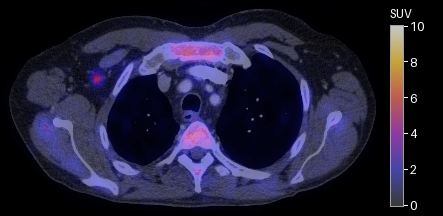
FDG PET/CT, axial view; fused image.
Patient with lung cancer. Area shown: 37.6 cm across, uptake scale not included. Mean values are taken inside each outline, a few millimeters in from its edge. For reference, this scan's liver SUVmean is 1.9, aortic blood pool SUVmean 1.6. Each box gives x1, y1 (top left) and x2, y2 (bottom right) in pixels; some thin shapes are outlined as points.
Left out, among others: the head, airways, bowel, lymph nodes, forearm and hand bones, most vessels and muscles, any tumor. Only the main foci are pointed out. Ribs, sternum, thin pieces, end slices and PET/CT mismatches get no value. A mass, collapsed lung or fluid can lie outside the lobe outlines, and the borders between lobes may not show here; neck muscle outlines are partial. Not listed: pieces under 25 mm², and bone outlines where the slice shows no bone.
Thoracic level.
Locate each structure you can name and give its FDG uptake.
On this slice:
- Left lower lobe: x1=240 y1=159 x2=272 y2=167
- Left upper lobe: x1=218 y1=53 x2=302 y2=161; SUVmean 0.4, well below the liver
- Right upper lobe: x1=109 y1=74 x2=179 y2=164; SUVmean 0.4, well below the liver
- Left deep back muscles: x1=203 y1=170 x2=234 y2=192; SUVmean 1.1
- Right deep back muscles: x1=160 y1=168 x2=192 y2=190; SUVmean 0.8
- Left scapula: outline 334,111 340,112 341,117 327,130 320,150 304,164 301,171 302,179 293,182 293,178 305,160 319,148 323,140 327,118
- Right scapula: outline 55,118 70,121 78,153 97,175 116,185 116,193 84,181 90,172 75,152 68,131 54,124
- Sternum: x1=165 y1=41 x2=224 y2=62
- Vertebrae (parts of two levels): x1=180 y1=122 x2=214 y2=147 and x1=203 y1=153 x2=212 y2=161 and x1=180 y1=155 x2=191 y2=161 and outline 178,159 189,161 192,164 203,164 209,161 208,166 200,176 199,192 195,190 195,178 192,173 and x1=215 y1=165 x2=228 y2=175
- Right ribs: x1=140 y1=63 x2=153 y2=73 and x1=113 y1=64 x2=132 y2=93 and x1=99 y1=125 x2=106 y2=147 and x1=157 y1=145 x2=179 y2=167 and x1=113 y1=161 x2=137 y2=174
- Left ribs: x1=255 y1=45 x2=272 y2=57 and x1=301 y1=79 x2=308 y2=109 and x1=292 y1=133 x2=305 y2=157 and outline 215,144 232,162 268,175 263,178 250,178 234,174 214,155
There is a focus of increased uptake in the chest, right of the midline (peak SUV 5.1 in this picture), at x1=92 y1=72 x2=102 y2=84. There is a focus of increased uptake in the sternum (peak SUV 5.0 in this picture), at x1=177 y1=47 x2=218 y2=57. Focal uptake in the spine, at x1=185 y1=129 x2=205 y2=142: peak SUV 5.0 in this picture. A focus of increased uptake lies in the chest, near the midline, next to the sternum, at x1=189 y1=61 x2=202 y2=63; peak SUV 2.9 in this picture.